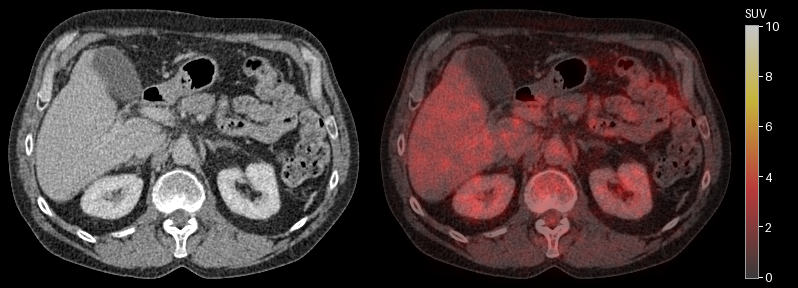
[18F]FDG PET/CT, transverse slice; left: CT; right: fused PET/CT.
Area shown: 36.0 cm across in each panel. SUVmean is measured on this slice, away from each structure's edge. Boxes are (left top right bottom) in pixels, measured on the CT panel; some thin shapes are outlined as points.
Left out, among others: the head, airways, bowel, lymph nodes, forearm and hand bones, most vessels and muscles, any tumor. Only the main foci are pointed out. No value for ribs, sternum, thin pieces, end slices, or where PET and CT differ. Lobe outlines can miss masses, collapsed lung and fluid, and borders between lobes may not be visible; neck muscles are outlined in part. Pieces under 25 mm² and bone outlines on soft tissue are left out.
Abdomen.
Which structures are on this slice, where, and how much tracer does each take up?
| Structure | Location | Uptake |
|---|---|---|
| left adrenal | (207 140 232 150) | - |
| right adrenal | (127 159 145 164) | - |
| gallbladder | (90 46 140 101) | mean SUV 0.6, well below the liver |
| left kidney | (217 162 279 218) | mean SUV 2.1, similar to the liver |
| right kidney | (81 174 142 218) | mean SUV 2.5, similar to the liver |
| liver | (35 50 159 201) | mean SUV 2.2 |
| pancreas | (177 93 214 113) | mean SUV 1.4, below the liver |
| stomach with its contents | (160 56 217 99) | mean SUV 0.4, well below the liver |
| aorta | (172 140 194 164) | mean SUV 2.4, similar to the liver |
| IVC | (135 134 163 158) | mean SUV 1.7, below the liver |
| portal or splenic vein | (141 107 174 122) and (195 114 205 121) and (113 122 120 130) | - |
| left paraspinal muscles | (189 227 265 264) | mean SUV 0.9 |
| right paraspinal muscles | (100 233 172 264) | mean SUV 0.9 |
| left psoas muscle | (206 190 216 213) | - |
| right psoas muscle | (147 202 152 216) | - |
| vertebrae (parts of two levels) | (152 170 203 212) and (189 217 197 229) and (163 219 171 229) and (167 225 192 256) | mean SUV 2.7 |
| right ribs | (36 93 46 107) and (26 134 31 153) and (38 196 51 213) and (76 230 94 241) and (112 230 132 236) | - |
| left ribs | (329 122 337 136) and (330 170 337 187) and (292 217 306 229) | - |